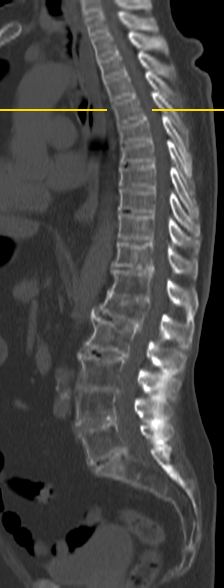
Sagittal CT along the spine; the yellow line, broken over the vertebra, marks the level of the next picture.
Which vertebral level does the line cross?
Level: T5.
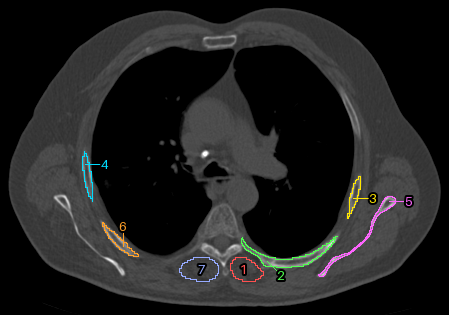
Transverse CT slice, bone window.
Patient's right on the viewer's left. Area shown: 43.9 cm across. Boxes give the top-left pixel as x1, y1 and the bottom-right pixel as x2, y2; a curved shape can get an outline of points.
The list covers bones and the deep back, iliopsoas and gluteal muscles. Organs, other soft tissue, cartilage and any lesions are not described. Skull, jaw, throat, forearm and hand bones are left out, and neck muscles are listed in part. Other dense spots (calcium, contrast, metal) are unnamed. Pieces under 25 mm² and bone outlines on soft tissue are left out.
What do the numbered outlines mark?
1: left paraspinal muscles
2: left rib 6
3: left rib 5
4: right rib 4
5: left scapula
6: right rib 5
7: right paraspinal muscles
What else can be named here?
T5: x1=205 y1=203 x2=238 y2=236 and x1=201 y1=243 x2=241 y2=266
Left rib 4: x1=339 y1=88 x2=360 y2=139
Right rib 6: x1=187 y1=237 x2=200 y2=254
Sternum: x1=202 y1=34 x2=237 y2=48
Right scapula: outline 56,194 63,194 67,197 70,204 70,207 71,208 71,212 72,213 73,219 77,227 78,232 80,234 80,235 84,239 85,239 101,255 103,256 106,256 113,259 122,268 124,272 124,274 123,275 122,275 119,272 117,268 111,262 104,258 90,246 89,246 77,233 74,226 73,220 70,214 55,200 54,196